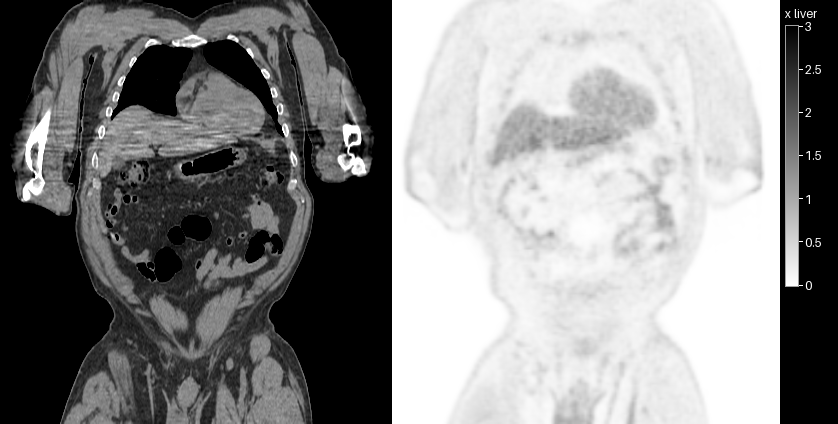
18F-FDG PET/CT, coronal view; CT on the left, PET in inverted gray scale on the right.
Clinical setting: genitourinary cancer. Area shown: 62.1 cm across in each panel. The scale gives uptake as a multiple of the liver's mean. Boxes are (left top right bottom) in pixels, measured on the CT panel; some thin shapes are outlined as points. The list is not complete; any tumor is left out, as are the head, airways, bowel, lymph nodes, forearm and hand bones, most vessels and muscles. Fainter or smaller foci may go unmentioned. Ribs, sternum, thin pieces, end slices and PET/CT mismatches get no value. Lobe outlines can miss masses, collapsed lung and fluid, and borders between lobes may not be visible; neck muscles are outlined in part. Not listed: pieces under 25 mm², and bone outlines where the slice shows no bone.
The plane lies in the front part of the trunk.
| Structure | Location | Uptake |
|---|---|---|
| gallbladder | (112 158 124 168) | mean uptake 0.5 times the liver's |
| liver | (99 107 235 175) | mean uptake on this slice 0.9 times the whole liver's mean |
| right middle lobe | (113 81 178 115) | mean uptake 0.2 times the liver's |
| left upper lobe | outline 220,41 235,43 249,56 253,65 258,69 268,88 271,104 276,111 276,123 281,134 276,128 276,122 271,114 267,112 262,101 246,85 206,61 203,55 204,47 | mean uptake 0.1 times the liver's |
| right upper lobe | (126 47 191 83) | mean uptake 0.2 times the liver's |
| stomach | (176 146 244 179) | mean uptake 0.2 times the liver's |
| myocardium | (220 88 264 134) | mean uptake 0.7 times the liver's |
| right atrium | (176 83 191 119) | mean uptake 0.6 times the liver's |
| left ventricle | (231 94 259 128) | mean uptake 0.8 times the liver's |
| right ventricle | (191 73 236 130) | mean uptake 0.8 times the liver's |
| left humerus | (338 124 360 170) | mean uptake 0.3 times the liver's |
| right humerus | (26 109 49 194) | mean uptake 0.2 times the liver's |
| sternum | (176 34 204 46) | - |
| right ribs | (145 39 158 48) and (129 58 136 67) and (118 77 125 85) and (113 92 118 100) and (106 107 112 115) and (98 126 104 138) and (93 154 96 166) | - |
| left ribs | (227 36 237 42) and (246 49 252 57) and (262 69 269 78) and (271 88 277 97) and (276 103 282 113) and (282 124 288 136) and (291 152 296 166) | - |